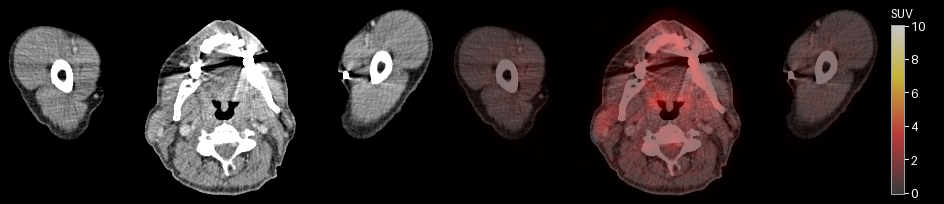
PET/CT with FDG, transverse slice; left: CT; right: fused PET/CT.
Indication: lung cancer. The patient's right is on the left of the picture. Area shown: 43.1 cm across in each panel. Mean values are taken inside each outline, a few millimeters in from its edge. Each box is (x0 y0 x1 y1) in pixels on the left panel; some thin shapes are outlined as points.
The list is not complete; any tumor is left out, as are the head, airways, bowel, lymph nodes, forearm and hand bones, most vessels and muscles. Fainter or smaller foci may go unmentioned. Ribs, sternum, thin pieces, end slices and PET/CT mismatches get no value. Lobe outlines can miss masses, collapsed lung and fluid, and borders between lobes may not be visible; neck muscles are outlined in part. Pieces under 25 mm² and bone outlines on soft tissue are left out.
Level of the middle cervical spine.
The left humerus is at (370 50 391 84), SUVmean about 0.5. Right humerus, (51 59 72 92), SUVmean about 0.5. Cervical vertebra outline 222,125 233,127 242,139 246,138 246,130 254,133 247,138 254,142 254,146 231,159 233,166 228,165 227,175 221,161 197,150 202,132 208,135: SUVmean about 1.7.
Focal uptake at the level of the middle of the neck, right of the midline, in front of the spine, at (205 93 219 105): peak SUV 3.6 in this picture. There is a focus of increased uptake at the level of the middle of the neck, left of the midline, in front of the spine (peak SUV 3.1 in this picture), at (236 98 241 105).